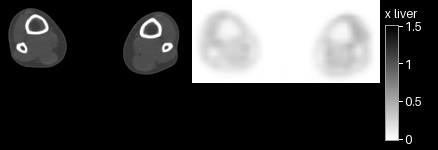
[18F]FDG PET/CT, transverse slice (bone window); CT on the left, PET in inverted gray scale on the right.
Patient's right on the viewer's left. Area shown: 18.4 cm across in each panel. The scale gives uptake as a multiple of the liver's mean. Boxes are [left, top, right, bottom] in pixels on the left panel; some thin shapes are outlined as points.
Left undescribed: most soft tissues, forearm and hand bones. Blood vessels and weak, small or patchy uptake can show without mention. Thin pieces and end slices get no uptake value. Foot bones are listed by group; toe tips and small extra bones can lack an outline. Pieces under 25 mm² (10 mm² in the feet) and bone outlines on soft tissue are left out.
Lower legs.
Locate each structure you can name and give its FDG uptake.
| Structure | Location | Uptake |
|---|---|---|
| left fibula | [161, 42, 172, 52] | - |
| right fibula | [16, 42, 27, 53] | - |
| left tibia | [139, 17, 162, 39] | about 0.1 x liver |
| right tibia | [24, 14, 48, 35] | about 0.1 x liver |